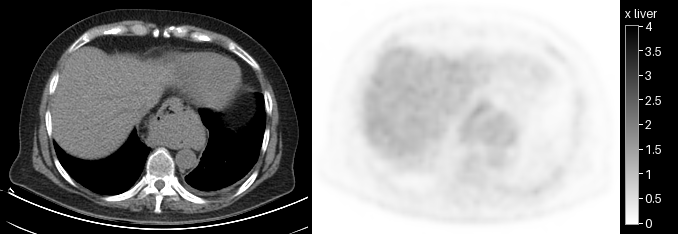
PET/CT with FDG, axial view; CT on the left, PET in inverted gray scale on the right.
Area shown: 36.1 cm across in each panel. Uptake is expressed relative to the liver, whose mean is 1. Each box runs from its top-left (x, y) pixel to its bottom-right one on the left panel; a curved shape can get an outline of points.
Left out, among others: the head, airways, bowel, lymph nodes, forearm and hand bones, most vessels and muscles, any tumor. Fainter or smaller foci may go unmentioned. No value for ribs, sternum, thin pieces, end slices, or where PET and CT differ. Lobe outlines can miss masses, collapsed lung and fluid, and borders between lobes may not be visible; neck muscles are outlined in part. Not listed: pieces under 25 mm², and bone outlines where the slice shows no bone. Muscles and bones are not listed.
Lower chest and upper abdomen.
Liver, (51, 47) to (166, 158), mean uptake on this slice 1.0 times the whole liver's mean. Left lower lobe, (185, 94) to (264, 195), mean uptake 0.3 times the liver's. The right lower lobe is at outline (133, 129) (149, 150) (143, 168) (131, 186) (125, 178) (110, 173) (94, 173) (78, 182) (60, 163) (55, 150) (54, 143) (64, 153) (76, 159) (97, 161) (118, 150), mean uptake 0.4 times the liver's. Myocardium at (188, 57) to (240, 108). The left ventricle is at (204, 64) to (234, 94), mean uptake 0.5 times the liver's. The right ventricle is at (163, 52) to (218, 87), mean uptake 0.5 times the liver's. Aorta (176, 148) to (198, 169): mean uptake 0.8 times the liver's. Inferior vena cava at (139, 92) to (161, 114).